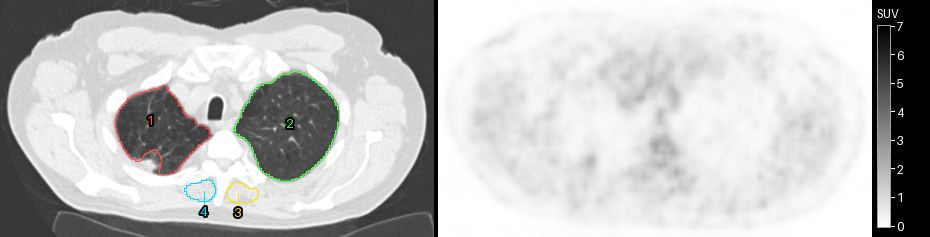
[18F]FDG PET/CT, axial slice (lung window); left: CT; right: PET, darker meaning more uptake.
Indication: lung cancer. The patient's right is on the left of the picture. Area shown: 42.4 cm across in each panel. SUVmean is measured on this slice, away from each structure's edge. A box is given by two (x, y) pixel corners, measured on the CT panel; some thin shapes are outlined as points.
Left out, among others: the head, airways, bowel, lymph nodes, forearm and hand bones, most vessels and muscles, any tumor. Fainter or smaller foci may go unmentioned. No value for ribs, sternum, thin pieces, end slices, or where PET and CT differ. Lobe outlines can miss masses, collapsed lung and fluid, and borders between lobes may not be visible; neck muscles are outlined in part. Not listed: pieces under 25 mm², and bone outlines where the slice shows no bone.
Chest.
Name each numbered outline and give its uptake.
1: right upper lobe, SUVmean about 0.3
2: left upper lobe, SUVmean about 0.3
3: left deep back muscles, SUVmean about 1.0
4: right deep back muscles, SUVmean about 0.8
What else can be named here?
Left clavicle: (239, 59)-(260, 80); SUVmean about 1.2
Right clavicle: (177, 58)-(207, 80); SUVmean about 1.2
Left scapula: outline (368, 131) (379, 131) (382, 135) (369, 145) (365, 165) (357, 179) (332, 194) (330, 207) (294, 208) (297, 202) (311, 204) (323, 198) (358, 171) (365, 157)
Right scapula: outline (55, 113) (73, 118) (73, 145) (87, 164) (95, 172) (105, 170) (129, 180) (129, 186) (137, 192) (136, 200) (115, 188) (103, 186) (91, 194) (79, 187) (78, 183) (86, 176) (86, 168) (71, 149) (66, 130) (52, 119); SUVmean about 0.8
Sternum: (194, 45)-(253, 69)
Vertebrae (parts of two levels): (209, 131)-(240, 158) and (204, 162)-(217, 168) and (229, 162)-(257, 187) and outline (203, 165) (207, 168) (217, 169) (224, 174) (230, 172) (237, 174) (232, 174) (226, 183) (218, 205) (215, 204) (218, 194) (218, 179) (214, 174) (204, 170) and (189, 171)-(206, 182); SUVmean about 1.9
Right ribs: (142, 65)-(169, 88) and (108, 91)-(125, 111) and (104, 129)-(116, 149) and (124, 166)-(196, 185)
Left ribs: (267, 55)-(287, 76) and (308, 66)-(326, 84) and (340, 102)-(348, 122) and (326, 142)-(342, 164) and (243, 152)-(264, 181)